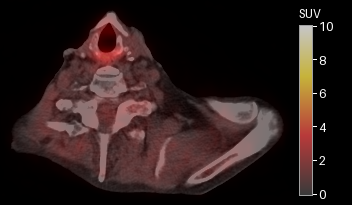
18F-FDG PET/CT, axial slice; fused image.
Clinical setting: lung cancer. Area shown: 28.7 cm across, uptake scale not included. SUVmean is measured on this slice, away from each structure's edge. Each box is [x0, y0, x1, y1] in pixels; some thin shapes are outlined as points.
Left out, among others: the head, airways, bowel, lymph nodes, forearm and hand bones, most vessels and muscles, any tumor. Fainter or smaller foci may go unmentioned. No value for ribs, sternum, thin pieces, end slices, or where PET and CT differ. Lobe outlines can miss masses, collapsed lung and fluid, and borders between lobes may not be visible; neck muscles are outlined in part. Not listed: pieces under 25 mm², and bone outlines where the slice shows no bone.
Lower neck and top of the chest.
Structures:
- Left deep back muscles: [110, 135, 137, 171]; SUVmean about 0.9
- Right deep back muscles: [70, 135, 97, 166]; SUVmean about 1.2
- Left clavicle: [208, 99, 256, 122]
- Left scapula: outline 262,110 272,111 276,120 276,132 264,146 205,180 187,181 192,174 244,139 256,127 256,113 and [159, 140, 169, 167]; SUVmean about 1.0
- Vertebrae (parts of four levels): [98, 67, 118, 74] and [90, 73, 127, 97] and [72, 82, 86, 89] and [130, 82, 144, 89] and [65, 98, 98, 126] and [112, 99, 151, 131] and [82, 118, 87, 124] and [67, 121, 87, 135] and [130, 130, 143, 140] and [99, 135, 107, 180]; SUVmean about 1.1
- Right ribs: [56, 99, 74, 109] and [46, 122, 71, 130]
- Left rib: [148, 103, 154, 109]
A focus of increased uptake lies in the lower neck, near the midline, at [94, 48, 121, 63]; peak SUV 3.9 in this picture.